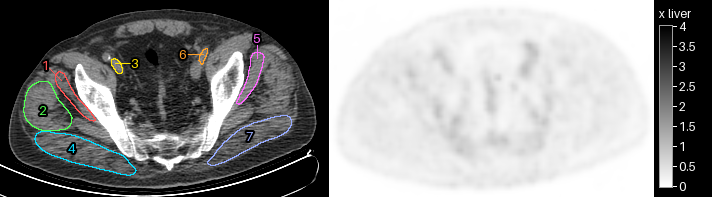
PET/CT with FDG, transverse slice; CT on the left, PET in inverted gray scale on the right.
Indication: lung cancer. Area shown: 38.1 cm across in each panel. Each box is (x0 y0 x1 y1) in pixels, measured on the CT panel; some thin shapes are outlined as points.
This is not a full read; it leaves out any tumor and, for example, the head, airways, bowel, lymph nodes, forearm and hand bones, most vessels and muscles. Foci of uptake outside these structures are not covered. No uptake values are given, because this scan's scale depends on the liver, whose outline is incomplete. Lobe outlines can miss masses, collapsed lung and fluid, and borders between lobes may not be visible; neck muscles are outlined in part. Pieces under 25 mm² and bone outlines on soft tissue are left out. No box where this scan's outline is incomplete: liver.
Pelvis.
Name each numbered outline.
1: right gluteus minimus
2: right gluteus medius
3: right iliac vein
4: right gluteus maximus
5: left gluteus minimus
6: left external iliac or femoral artery
7: left gluteus maximus
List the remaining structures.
Right iliac or femoral artery: (102 53 110 61)
Left iliac vein: (190 61 201 78)
Left deep back muscles: (183 162 193 169)
Right deep back muscles: (143 163 161 173)
Left gluteus medius: (230 56 290 124)
Left iliopsoas: (206 35 250 75)
Right iliopsoas: (64 54 113 87)
Left ilium: (204 52 243 150)
Right ilium: outline 78,65 92,81 109,90 116,114 130,142 131,149 128,154 119,149 107,129 79,96 75,83 75,69
Sacrum: (126 128 206 169)